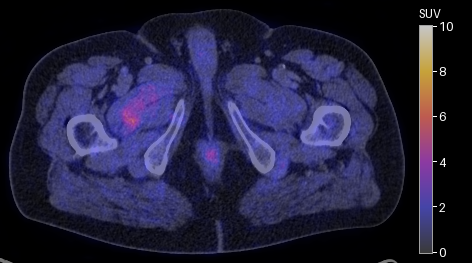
FDG PET/CT, axial slice; fused image.
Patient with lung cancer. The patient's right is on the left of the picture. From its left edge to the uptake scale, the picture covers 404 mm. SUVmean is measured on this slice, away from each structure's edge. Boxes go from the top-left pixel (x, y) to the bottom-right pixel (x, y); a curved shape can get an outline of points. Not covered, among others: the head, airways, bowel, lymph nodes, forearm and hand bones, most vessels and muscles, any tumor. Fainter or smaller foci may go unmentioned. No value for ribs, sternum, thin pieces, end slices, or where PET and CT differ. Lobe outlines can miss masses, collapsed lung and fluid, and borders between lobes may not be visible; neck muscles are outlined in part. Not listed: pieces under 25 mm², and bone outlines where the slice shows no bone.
Pelvis.
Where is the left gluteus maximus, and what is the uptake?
At (243, 159) to (373, 223); mean SUV 0.9.
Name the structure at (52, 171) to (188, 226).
Right gluteus maximus, mean SUV 1.1.
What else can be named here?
Right femur: (67, 114) to (117, 155); mean SUV 1.3
Left ischiopubic ramus and ischium: outline (229, 101) (236, 105) (248, 129) (274, 151) (274, 163) (268, 172) (260, 172) (252, 163) (248, 147) (229, 113); mean SUV 1.2
Right ischiopubic ramus and ischium: outline (180, 99) (183, 101) (182, 120) (168, 148) (165, 167) (162, 173) (155, 175) (146, 167) (144, 153) (168, 130); mean SUV 1.4
Left femur: (301, 105) to (350, 146); mean SUV 1.5
There is increased uptake outside the named organs at (124, 111) to (137, 125) (SUV up to 5.2 here).